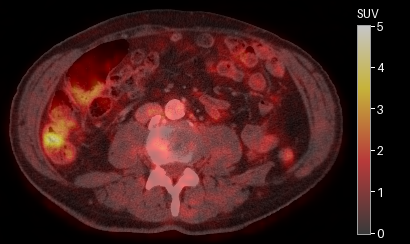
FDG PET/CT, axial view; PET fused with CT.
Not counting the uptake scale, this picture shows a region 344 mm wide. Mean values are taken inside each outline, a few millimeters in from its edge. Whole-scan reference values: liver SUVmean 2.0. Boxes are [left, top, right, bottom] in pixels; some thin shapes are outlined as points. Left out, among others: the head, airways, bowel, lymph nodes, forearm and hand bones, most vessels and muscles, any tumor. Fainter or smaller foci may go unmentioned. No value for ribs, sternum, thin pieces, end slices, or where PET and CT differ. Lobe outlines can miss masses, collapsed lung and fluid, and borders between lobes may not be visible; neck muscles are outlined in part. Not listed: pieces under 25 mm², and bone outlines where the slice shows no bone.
The slice passes through the abdomen.
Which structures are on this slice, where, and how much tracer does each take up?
[{"structure": "aorta", "location": "[165, 99, 184, 118]", "uptake": "mean SUV 1.8, similar to the liver"}, {"structure": "IVC", "location": "[136, 102, 161, 121]", "uptake": "mean SUV 1.6, below the liver"}, {"structure": "left paraspinal muscles", "location": "[182, 179, 241, 220]", "uptake": "mean SUV 0.9"}, {"structure": "right paraspinal muscles", "location": "[101, 179, 167, 218]", "uptake": "mean SUV 0.8"}, {"structure": "left psoas muscle", "location": "[204, 125, 240, 169]", "uptake": "mean SUV 0.9"}, {"structure": "right psoas muscle", "location": "[110, 122, 144, 167]", "uptake": "mean SUV 0.9"}, {"structure": "vertebrae (parts of two levels)", "location": "outline 155,116 160,118 152,127 174,128 169,134 170,147 184,156 190,154 190,159 159,164 164,173 158,173 147,189 145,184 156,164 145,145 150,133 148,125 and [184, 168, 198, 181] and outline 164,174 169,177 170,186 173,188 184,174 189,174 195,179 195,184 185,184 178,191 178,212 175,215 171,212 173,194 161,184 155,184 156,177"}]